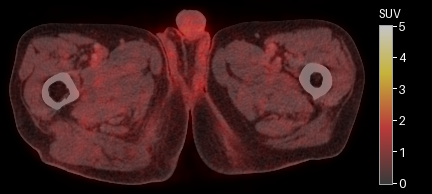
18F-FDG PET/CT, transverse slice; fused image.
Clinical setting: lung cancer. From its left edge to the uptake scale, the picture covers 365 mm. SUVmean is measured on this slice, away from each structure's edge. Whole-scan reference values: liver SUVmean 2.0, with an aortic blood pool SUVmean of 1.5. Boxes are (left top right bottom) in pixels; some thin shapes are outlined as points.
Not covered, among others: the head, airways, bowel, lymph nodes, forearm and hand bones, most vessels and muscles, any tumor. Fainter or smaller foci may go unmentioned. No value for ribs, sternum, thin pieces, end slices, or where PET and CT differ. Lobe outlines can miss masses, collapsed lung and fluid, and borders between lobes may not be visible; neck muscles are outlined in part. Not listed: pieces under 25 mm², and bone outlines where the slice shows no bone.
Level of the upper thighs, below the pelvic bones.
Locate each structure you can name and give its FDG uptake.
[{"structure": "left gluteus maximus", "location": "(283 116 329 145)", "uptake": "mean SUV 0.6"}, {"structure": "right gluteus maximus", "location": "(49 122 140 167)", "uptake": "mean SUV 0.8"}, {"structure": "left femur", "location": "(299 63 331 98)", "uptake": "mean SUV 0.4"}, {"structure": "right femur", "location": "(42 72 79 109)", "uptake": "mean SUV 0.4"}]